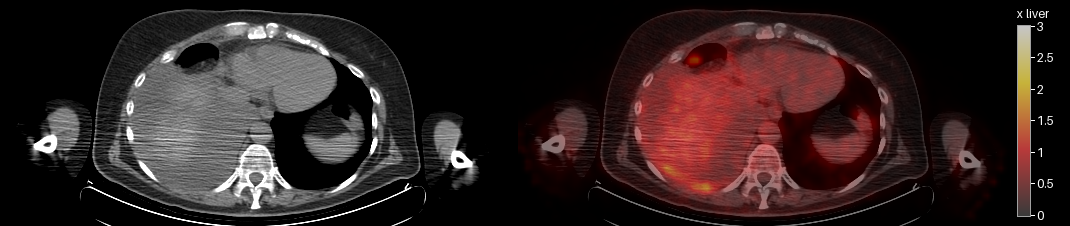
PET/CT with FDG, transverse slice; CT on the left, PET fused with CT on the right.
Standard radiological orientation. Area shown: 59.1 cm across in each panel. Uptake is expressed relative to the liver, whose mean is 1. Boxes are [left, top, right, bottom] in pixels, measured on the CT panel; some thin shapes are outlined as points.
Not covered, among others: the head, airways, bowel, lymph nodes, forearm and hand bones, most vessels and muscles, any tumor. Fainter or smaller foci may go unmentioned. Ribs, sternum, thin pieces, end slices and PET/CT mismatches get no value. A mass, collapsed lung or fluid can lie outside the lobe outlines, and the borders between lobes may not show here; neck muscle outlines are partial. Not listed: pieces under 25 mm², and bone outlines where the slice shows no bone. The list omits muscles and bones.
Level of the lung bases and upper abdomen.
| Structure | Location | Uptake |
|---|---|---|
| liver | [147, 81, 208, 157] | - |
| left lower lobe | [271, 74, 372, 188] | mean uptake 0.2 times the liver's |
| right middle lobe | [178, 44, 216, 65] | - |
| left upper lobe | [330, 59, 351, 83] | - |
| spleen | [307, 132, 357, 157] | - |
| myocardium | outline 307,55 323,58 331,65 336,76 335,84 326,98 308,109 295,112 282,110 274,104 270,86 290,63 | - |
| right atrium | [232, 56, 259, 90] | - |
| left ventricle | [281, 61, 329, 104] | mean uptake 0.6 times the liver's |
| right ventricle | [245, 45, 306, 87] | mean uptake 0.6 times the liver's |
| aorta | [251, 121, 272, 143] | mean uptake 0.7 times the liver's |
| inferior vena cava | [223, 86, 247, 105] | mean uptake 0.8 times the liver's |
A focus of increased uptake lies in the right middle lobe, at [183, 58, 189, 61]; peak uptake 1.5 times the liver's mean.